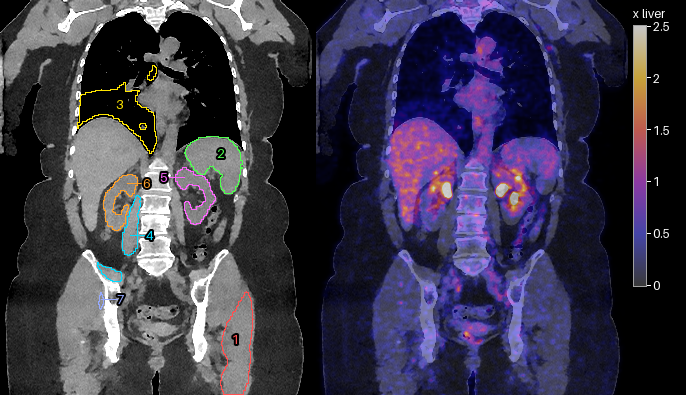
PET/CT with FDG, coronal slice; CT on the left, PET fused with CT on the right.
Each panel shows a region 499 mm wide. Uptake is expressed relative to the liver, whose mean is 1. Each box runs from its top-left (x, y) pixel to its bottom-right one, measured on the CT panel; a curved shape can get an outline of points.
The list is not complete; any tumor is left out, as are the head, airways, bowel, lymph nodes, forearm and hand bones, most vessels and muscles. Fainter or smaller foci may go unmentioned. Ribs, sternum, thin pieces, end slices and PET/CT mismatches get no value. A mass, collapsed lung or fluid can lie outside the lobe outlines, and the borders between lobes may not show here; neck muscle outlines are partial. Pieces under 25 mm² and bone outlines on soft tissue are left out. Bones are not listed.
The plane lies in the middle of the trunk.
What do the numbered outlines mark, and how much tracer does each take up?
1: left gluteus maximus, mean uptake 0.2 times the liver's
2: spleen, mean uptake 0.7 times the liver's
3: right lower lobe, mean uptake 0.4 times the liver's
4: right iliopsoas, mean uptake 0.2 times the liver's
5: left kidney
6: right kidney
7: right gluteus minimus
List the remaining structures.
Right adrenal gland: (128, 164) to (137, 170)
Liver: (73, 116) to (143, 230); mean uptake on this slice 1.1 times the whole liver's mean
Left lower lobe: (177, 80) to (242, 148); mean uptake 0.2 times the liver's
Right middle lobe: (102, 85) to (118, 89)
Left upper lobe: (160, 11) to (231, 85); mean uptake 0.2 times the liver's
Right upper lobe: (80, 12) to (158, 94); mean uptake 0.2 times the liver's
Pancreas: (210, 175) to (212, 178)
Left atrium: (144, 85) to (171, 111); mean uptake 0.8 times the liver's
Aorta: (161, 122) to (177, 159) and (164, 36) to (179, 53); mean uptake 0.8 times the liver's
Left iliac vein: (165, 269) to (184, 285)
Right iliac vein: (129, 276) to (132, 281)
Pulmonary artery: (172, 61) to (185, 69)
Right gluteus maximus: (58, 309) to (96, 394); mean uptake 0.2 times the liver's
Left gluteus medius: (212, 256) to (238, 321); mean uptake 0.2 times the liver's
Right gluteus medius: (61, 257) to (96, 325); mean uptake 0.3 times the liver's
Left psoas: (171, 185) to (182, 241); mean uptake 0.2 times the liver's
Left iliacus: (193, 261) to (212, 278)
On PET there is increased uptake at (179, 184) to (192, 196), (194, 192) to (203, 204) and (199, 175) to (204, 180), in or next to the left kidney (brightest of these: peak over 2.5 x liver, where the scale ends). Increased uptake in or close to the right kidney lies at (115, 186) to (118, 190) and (126, 182) to (134, 196); highest among them: peak over 2.5 x liver, where the scale ends.